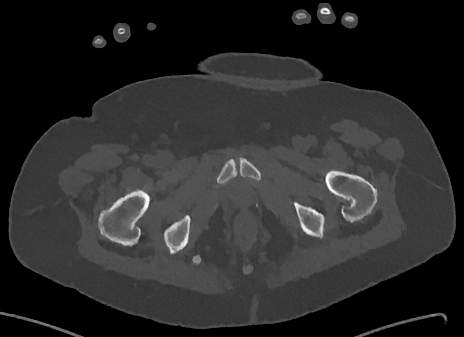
Axial CT, bone window.
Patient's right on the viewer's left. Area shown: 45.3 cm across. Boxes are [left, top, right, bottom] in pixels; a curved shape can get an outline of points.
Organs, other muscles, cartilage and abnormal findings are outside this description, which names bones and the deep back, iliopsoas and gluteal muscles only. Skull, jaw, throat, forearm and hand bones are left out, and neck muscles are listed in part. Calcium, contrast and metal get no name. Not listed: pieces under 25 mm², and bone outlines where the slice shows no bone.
Pelvic level.
Structures:
- Left ischium: [295, 203, 324, 238]
- Left pubic body: [239, 157, 261, 182]
- Right ischium: [164, 216, 189, 255]
- Right pubic body: [216, 159, 237, 185]
- Coccyx or lowest sacrum: [244, 265, 252, 273]
- Left femur: [325, 170, 378, 221]
- Right femur: [98, 189, 149, 244]
- Left gluteus maximus: outline 388,211 394,212 399,220 399,230 390,239 290,282 272,283 267,277 275,266 298,249 362,234
- Right gluteus maximus: outline 90,241 123,257 170,258 213,269 225,278 226,287 211,293 106,267 87,256 84,246
- Left iliopsoas: [324, 141, 348, 165]
- Right iliopsoas: [123, 167, 145, 185]